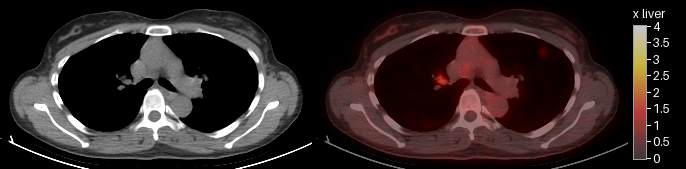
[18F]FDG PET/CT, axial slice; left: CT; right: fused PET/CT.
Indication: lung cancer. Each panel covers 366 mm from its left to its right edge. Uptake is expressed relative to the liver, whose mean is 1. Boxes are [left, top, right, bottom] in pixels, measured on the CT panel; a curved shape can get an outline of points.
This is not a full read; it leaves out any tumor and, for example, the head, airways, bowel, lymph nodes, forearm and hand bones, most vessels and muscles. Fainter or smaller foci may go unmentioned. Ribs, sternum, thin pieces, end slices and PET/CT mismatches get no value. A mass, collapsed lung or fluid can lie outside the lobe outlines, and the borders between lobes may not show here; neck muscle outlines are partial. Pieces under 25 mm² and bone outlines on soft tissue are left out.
Chest.
The lower lobe of the left lung is at [181, 101, 238, 131], about 0.3 x liver. Lower lobe of the right lung: outline 144,91 137,113 119,129 98,130 81,122 108,117 128,107. Upper lobe of the left lung [163, 34, 257, 114]: about 0.2 x liver. The upper lobe of the right lung is at [58, 34, 144, 121], about 0.2 x liver. Aorta [141, 41, 167, 66] and [172, 96, 192, 117]: about 0.7 x liver. The pulmonary artery is at [170, 62, 196, 95]. The left paraspinal muscles are at [159, 128, 187, 143], about 0.4 x liver. The right paraspinal muscles are at [124, 128, 151, 145], about 0.4 x liver. Left scapula at [225, 101, 277, 147]. Right scapula at outline 35,104 44,104 54,121 59,126 88,145 84,147 75,137 60,129 54,124 48,113 36,108. Sternum at [146, 26, 170, 35]. The vertebrae (parts of two levels) are at outline 150,91 157,91 161,95 164,115 178,123 179,129 175,130 168,125 159,126 155,130 147,126 140,126 136,130 130,128 143,120 143,101 and [153, 131, 157, 138]. Right ribs at [95, 29, 120, 42] and [58, 57, 67, 68] and [52, 75, 57, 85] and [54, 93, 62, 108] and [68, 116, 87, 132]. Left ribs at [198, 29, 222, 37] and [249, 51, 258, 62] and [259, 75, 262, 89] and [247, 98, 258, 115] and [166, 107, 171, 113] and [210, 123, 236, 137].
A focus of increased uptake lies in the chest, right of the midline, next to the upper lobe of the right lung, at [121, 75, 128, 83]; up to 2.0 x liver.